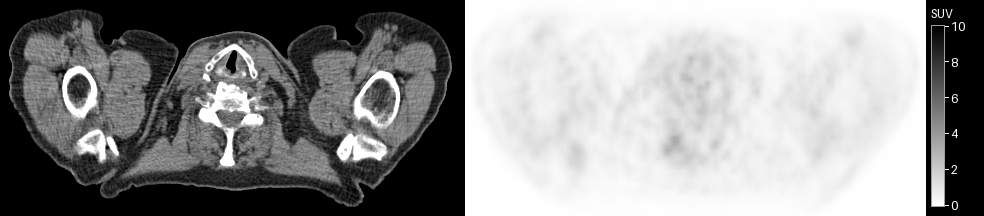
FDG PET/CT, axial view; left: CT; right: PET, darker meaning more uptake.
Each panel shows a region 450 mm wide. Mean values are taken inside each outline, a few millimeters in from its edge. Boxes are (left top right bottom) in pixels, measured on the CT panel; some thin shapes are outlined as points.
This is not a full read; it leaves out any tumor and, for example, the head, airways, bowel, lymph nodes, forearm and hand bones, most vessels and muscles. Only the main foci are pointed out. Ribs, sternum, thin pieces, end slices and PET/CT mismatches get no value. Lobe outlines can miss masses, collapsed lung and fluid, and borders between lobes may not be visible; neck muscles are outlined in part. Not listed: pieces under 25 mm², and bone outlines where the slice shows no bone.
The slice passes through the lower neck.
[{"structure": "left deep back muscles (part)", "location": "(238 130 267 160)", "uptake": "SUVmean 1.3"}, {"structure": "right deep back muscles (part)", "location": "(189 127 217 156)", "uptake": "SUVmean 2.2"}, {"structure": "left clavicle", "location": "(337 133 353 159)", "uptake": "SUVmean 1.1"}, {"structure": "right clavicle", "location": "(107 137 117 154)"}, {"structure": "left humerus", "location": "(353 71 399 129)", "uptake": "SUVmean 0.5"}, {"structure": "right humerus", "location": "(63 66 97 119)", "uptake": "SUVmean 0.6"}, {"structure": "left scapula", "location": "(351 129 385 160)", "uptake": "SUVmean 1.1"}, {"structure": "right scapula", "location": "(77 130 105 160)", "uptake": "SUVmean 1.2"}, {"structure": "cervical vertebrae (parts of two levels)", "location": "(195 91 265 112) and (200 108 217 120) and (243 114 262 121) and (200 116 219 126) and (245 121 262 124) and (220 128 234 165)", "uptake": "SUVmean 1.7"}]